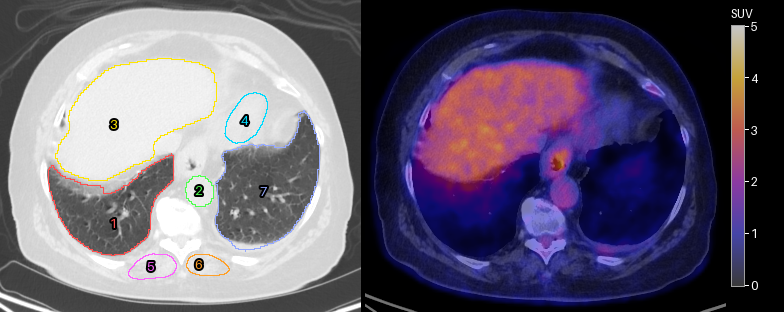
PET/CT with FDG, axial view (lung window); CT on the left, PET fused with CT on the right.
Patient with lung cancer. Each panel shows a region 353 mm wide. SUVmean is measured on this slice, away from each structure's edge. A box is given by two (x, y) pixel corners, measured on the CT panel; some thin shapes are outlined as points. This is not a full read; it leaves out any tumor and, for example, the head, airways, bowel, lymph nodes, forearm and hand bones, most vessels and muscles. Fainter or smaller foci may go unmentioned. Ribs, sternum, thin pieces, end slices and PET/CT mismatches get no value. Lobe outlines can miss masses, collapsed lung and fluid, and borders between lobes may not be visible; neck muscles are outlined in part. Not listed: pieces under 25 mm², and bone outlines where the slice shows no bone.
Lower chest and upper abdomen.
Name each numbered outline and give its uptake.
1: lower lobe of the right lung, mean SUV 0.9
2: aorta, mean SUV 1.7
3: liver, mean SUV 2.7
4: heart muscle, mean SUV 1.0
5: right paraspinal muscles, mean SUV 0.7
6: left paraspinal muscles, mean SUV 0.6
7: lower lobe of the left lung, mean SUV 0.7
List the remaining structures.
IVC: (154, 132)-(180, 152); mean SUV 2.0
Vertebrae (parts of two levels): (157, 199)-(196, 229) and (162, 240)-(174, 244) and (163, 244)-(198, 262); mean SUV 1.0
Right ribs: (54, 105)-(63, 126) and (40, 161)-(49, 198) and (93, 257)-(124, 268)
Left ribs: (280, 84)-(299, 97) and (316, 127)-(323, 145) and (300, 189)-(319, 226) and (231, 256)-(256, 264)